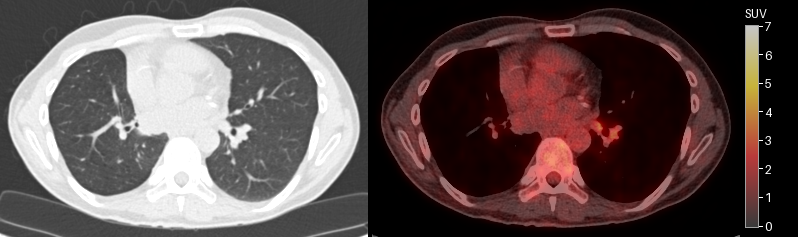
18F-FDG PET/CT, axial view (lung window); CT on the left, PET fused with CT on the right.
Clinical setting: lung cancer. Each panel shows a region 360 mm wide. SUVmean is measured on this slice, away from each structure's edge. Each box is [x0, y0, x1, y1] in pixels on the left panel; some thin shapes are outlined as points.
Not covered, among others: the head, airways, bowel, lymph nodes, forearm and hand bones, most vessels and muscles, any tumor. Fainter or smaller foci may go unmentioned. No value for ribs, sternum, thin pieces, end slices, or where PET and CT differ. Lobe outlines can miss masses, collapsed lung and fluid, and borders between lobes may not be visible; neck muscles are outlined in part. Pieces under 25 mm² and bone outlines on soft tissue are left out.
Chest.
| Structure | Location | Uptake |
|---|---|---|
| left lower lobe | [205, 122, 312, 201] | SUVmean 0.5 |
| right lower lobe | [48, 58, 167, 195] | SUVmean 0.4 |
| right middle lobe | [81, 49, 124, 58] and [121, 71, 121, 98] | - |
| left upper lobe | [190, 33, 318, 126] | SUVmean 0.4 |
| left atrium | [144, 96, 210, 132] | SUVmean 1.8 |
| right atrium | [125, 62, 153, 106] | SUVmean 1.6 |
| right ventricle | [162, 45, 206, 71] | SUVmean 1.4 |
| aorta | [156, 73, 190, 101] and [194, 129, 218, 152] | SUVmean 1.9 |
| left deep back muscles | [185, 196, 226, 217] | SUVmean 0.9 |
| right deep back muscles | [136, 195, 177, 214] | SUVmean 0.9 |
| left scapula | [316, 134, 339, 164] | - |
| right scapula | [27, 130, 50, 167] | - |
| sternum | [173, 24, 202, 36] | - |
| vertebrae (parts of two levels) | [147, 138, 215, 201] and [178, 196, 183, 209] | SUVmean 2.2 |
| right ribs | [114, 39, 126, 44] and [64, 50, 84, 66] and [47, 81, 56, 95] and [39, 104, 47, 124] and [47, 133, 56, 160] and [149, 168, 162, 184] and [68, 178, 103, 206] | - |
| left ribs | [290, 45, 307, 60] and [315, 72, 324, 86] and [319, 95, 326, 112] and [308, 129, 317, 158] and [201, 167, 211, 186] and [253, 178, 298, 211] | - |